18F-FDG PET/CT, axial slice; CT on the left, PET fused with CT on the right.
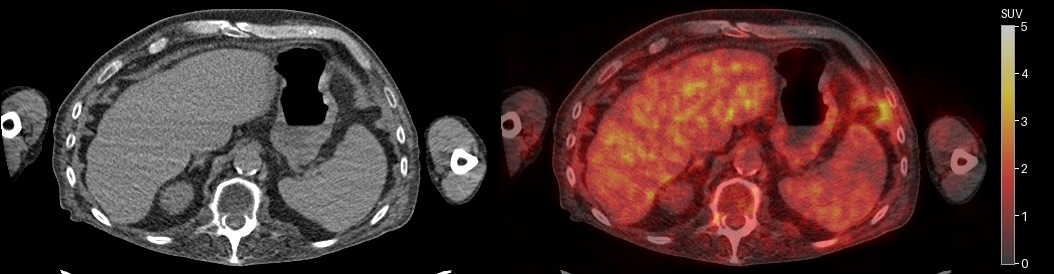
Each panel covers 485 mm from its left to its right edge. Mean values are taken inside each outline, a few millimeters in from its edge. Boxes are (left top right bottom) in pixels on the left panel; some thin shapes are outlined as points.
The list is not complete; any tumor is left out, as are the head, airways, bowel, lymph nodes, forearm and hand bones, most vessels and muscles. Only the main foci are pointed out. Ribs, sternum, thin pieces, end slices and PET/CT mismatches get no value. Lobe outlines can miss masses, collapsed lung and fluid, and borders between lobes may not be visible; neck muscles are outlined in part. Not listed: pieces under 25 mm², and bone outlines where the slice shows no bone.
The slice passes through the abdomen.
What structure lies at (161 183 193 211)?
Right kidney, SUVmean 1.4.
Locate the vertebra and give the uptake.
At (197 179 262 262); SUVmean 1.8.
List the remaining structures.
Stomach: (271 48 337 164); SUVmean 0.8
Left ribs: (385 88 396 107) and (397 126 404 142) and (401 159 407 174) and (371 206 387 224) and (312 240 333 245)
Inferior vena cava: (194 139 216 153)
Left humerus: (451 149 477 174); SUVmean 0.9
Sternum: (224 23 242 35)
Right ribs: (98 65 113 82) and (72 103 80 118) and (66 134 74 147) and (67 168 74 185) and (92 209 110 225) and (149 237 170 242)
Liver: (86 51 274 222); SUVmean 2.1
Spleen: (278 125 387 231); SUVmean 1.7
Right deep back muscles: (191 237 228 259); SUVmean 0.8
Aorta: (234 146 260 173); SUVmean 1.4
Left deep back muscles: (241 237 293 262); SUVmean 0.7
Right humerus: (1 112 20 137); SUVmean 0.6
Right adrenal gland: (189 154 207 170)